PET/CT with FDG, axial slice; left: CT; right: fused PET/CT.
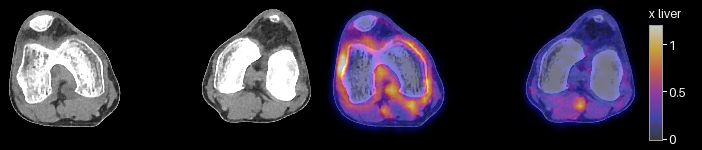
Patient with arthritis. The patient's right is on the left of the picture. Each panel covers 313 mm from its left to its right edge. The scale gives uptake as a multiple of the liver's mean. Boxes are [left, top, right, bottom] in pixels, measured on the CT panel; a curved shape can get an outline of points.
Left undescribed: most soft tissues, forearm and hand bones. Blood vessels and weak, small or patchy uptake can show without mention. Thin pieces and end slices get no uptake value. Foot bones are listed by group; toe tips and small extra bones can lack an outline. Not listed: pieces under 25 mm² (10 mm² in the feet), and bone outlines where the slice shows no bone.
At or near the knees.
Left femur, [215, 38, 260, 93] and [267, 49, 299, 99], mean uptake 0.1 times the liver's. Right femur [17, 37, 104, 102]: mean uptake 0.2 times the liver's away from the foci. Right patella, [29, 15, 51, 30], mean uptake 0.2 times the liver's.
There is a focus of increased uptake in the right knee region, next to the right femur (peak above 1.2 times the liver's mean, the top of the scale), at [13, 48, 22, 76]. There is a focus of increased uptake in the right knee region, next to the right femur (peak uptake 1.1 times the liver's mean), at [62, 84, 76, 98]. A focus of increased uptake lies at the edge of the right femur, at [83, 42, 89, 47]; peak uptake 1.0 times the liver's mean. There is a focus of increased uptake at the edge of the right femur (peak uptake 1.0 times the liver's mean), at [98, 78, 106, 102]. There is a focus of increased uptake in the right knee region, next to the right femur (peak uptake 1.0 times the liver's mean), at [82, 101, 90, 110]. There is a focus of increased uptake in the right knee region, next to the right femur (peak uptake 0.9 times the liver's mean), at [52, 67, 61, 77]. A blood vessel, other physiologic uptake, inflammation or a lesion can look like this.